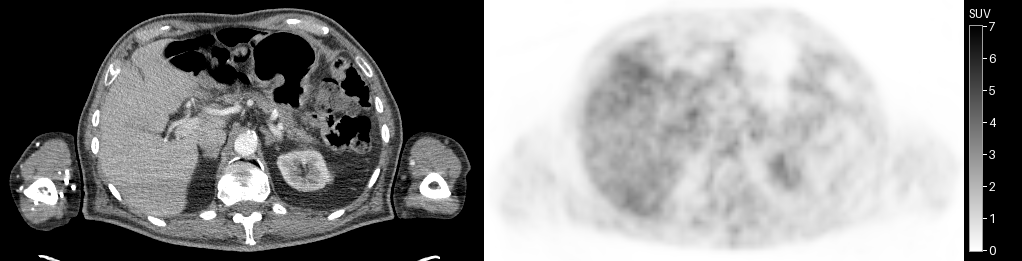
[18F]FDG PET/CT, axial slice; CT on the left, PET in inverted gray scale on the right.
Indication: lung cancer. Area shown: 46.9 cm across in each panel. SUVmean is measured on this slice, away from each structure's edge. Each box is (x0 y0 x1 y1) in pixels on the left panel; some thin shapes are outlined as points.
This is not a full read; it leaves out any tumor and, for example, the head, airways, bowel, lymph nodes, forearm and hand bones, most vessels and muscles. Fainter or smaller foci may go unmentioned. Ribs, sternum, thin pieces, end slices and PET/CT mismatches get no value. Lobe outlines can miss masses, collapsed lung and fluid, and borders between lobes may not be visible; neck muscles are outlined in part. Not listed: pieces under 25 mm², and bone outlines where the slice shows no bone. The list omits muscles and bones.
Abdomen.
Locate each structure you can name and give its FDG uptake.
| Structure | Location | Uptake |
|---|---|---|
| left adrenal gland | (264 131 280 145) | - |
| right adrenal gland | (202 149 218 159) | - |
| left kidney | (278 151 329 191) | SUVmean about 2.2 |
| liver | (99 40 226 216) | SUVmean about 2.4 |
| pancreas | outline 238,91 257,92 272,101 291,115 299,129 311,134 318,142 288,137 279,126 279,118 264,113 252,97 240,102 225,100 225,95 | SUVmean about 1.6 |
| stomach | (252 32 317 116) and (198 58 241 88) | SUVmean about 0.5 |
| aorta | (235 134 257 156) | SUVmean about 2.3 |
| inferior vena cava | (198 127 226 150) | SUVmean about 2.1 |
| portal and splenic vein | (175 118 198 137) and (270 124 283 137) | - |